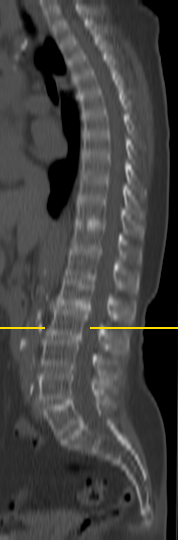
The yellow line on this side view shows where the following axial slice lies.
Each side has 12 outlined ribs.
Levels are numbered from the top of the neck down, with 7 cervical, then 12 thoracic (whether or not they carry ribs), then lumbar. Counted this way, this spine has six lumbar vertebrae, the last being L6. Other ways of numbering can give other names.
The line runs through the body of L3.
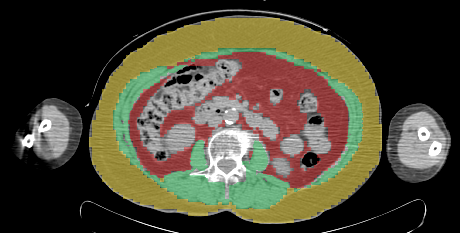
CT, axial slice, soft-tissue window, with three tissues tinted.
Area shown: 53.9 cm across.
Cross-sectional areas at the third lumbar vertebra:
Green: skeletal muscle, 110 cm²
Yellow: subcutaneous fat, 237 cm²
Red: visceral fat, 149 cm²